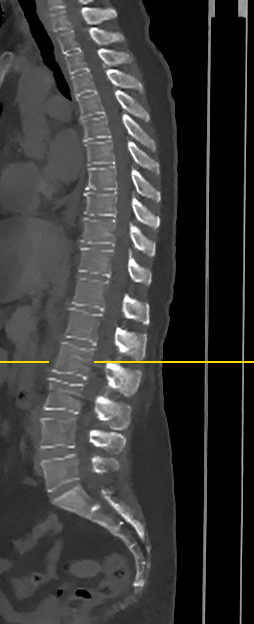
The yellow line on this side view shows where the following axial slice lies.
The slice is at L2.
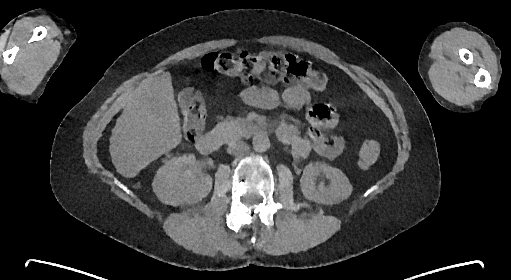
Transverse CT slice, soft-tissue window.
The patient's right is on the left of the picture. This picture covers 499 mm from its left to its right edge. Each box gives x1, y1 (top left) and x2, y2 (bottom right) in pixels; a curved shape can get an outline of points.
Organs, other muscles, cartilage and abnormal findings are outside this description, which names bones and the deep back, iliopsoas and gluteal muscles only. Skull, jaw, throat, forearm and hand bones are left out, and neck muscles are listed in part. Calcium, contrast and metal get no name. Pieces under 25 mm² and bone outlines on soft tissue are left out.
Part of L1 at x1=238 y1=215 x2=250 y2=226 and x1=260 y1=213 x2=265 y2=223 and x1=251 y1=236 x2=254 y2=243. L2 at x1=228 y1=156 x2=280 y2=231. Left rib 11 at x1=365 y1=186 x2=377 y2=195. Right rib 11 at x1=114 y1=178 x2=130 y2=194. Left paraspinal muscles: x1=260 y1=213 x2=333 y2=252. Right paraspinal muscles: x1=169 y1=216 x2=247 y2=255. The left psoas muscle is at x1=277 y1=166 x2=293 y2=202. Right psoas muscle: x1=214 y1=167 x2=228 y2=205.